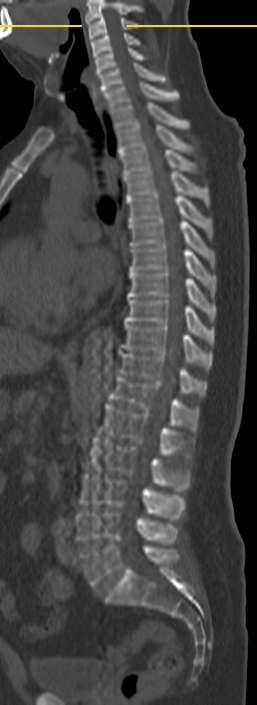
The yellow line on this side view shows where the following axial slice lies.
Level: C3.
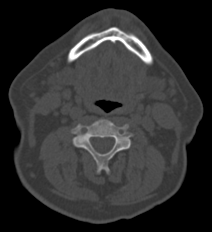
Transverse CT slice, bone window.
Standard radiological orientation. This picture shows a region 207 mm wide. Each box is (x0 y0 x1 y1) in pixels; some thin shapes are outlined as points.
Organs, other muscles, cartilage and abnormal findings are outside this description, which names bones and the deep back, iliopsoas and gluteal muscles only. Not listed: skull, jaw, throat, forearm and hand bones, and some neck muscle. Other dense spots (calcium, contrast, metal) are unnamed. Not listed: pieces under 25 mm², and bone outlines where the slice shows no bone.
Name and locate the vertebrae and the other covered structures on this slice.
C3 vertebra: (71 119 132 172)